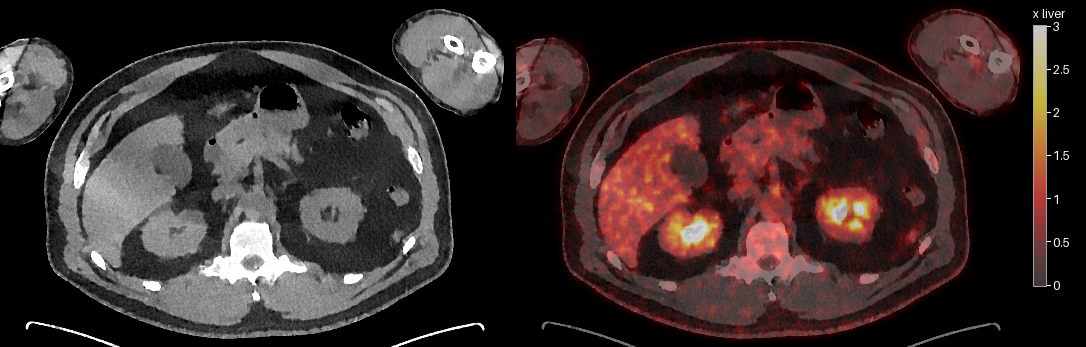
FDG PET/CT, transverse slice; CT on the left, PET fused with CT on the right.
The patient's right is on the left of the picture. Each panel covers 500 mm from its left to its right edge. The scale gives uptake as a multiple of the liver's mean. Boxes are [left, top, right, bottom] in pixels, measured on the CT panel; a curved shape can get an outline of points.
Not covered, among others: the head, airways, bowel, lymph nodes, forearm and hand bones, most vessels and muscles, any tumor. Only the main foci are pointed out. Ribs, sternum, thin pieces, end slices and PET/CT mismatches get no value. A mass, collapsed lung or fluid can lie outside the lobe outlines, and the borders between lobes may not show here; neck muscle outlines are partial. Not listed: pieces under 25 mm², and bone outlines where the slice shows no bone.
Abdominal level.
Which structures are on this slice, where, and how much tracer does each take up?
Outlined structures:
- Left adrenal gland: [282, 178, 294, 188]
- Gallbladder: [150, 144, 191, 183]; mean uptake 0.2 times the liver's
- Left kidney: [301, 187, 366, 243]; mean uptake 1.4 times the liver's
- Right kidney: [141, 210, 206, 257]; mean uptake 1.8 times the liver's
- Liver: [81, 115, 182, 266]; here 1.0 times the whole liver's mean
- Pancreas: [215, 132, 301, 174]; mean uptake 0.8 times the liver's
- Spleen: [394, 232, 398, 238]
- Stomach: [216, 80, 307, 143]; mean uptake 0.4 times the liver's
- Aorta: [245, 195, 266, 219]; mean uptake 0.8 times the liver's
- Inferior vena cava: [212, 183, 241, 199]; mean uptake 0.7 times the liver's
- Portal and splenic vein: [247, 150, 287, 168]
- Left deep back muscles: [261, 275, 342, 314]; mean uptake 0.2 times the liver's
- Right deep back muscles: [164, 279, 250, 320]; mean uptake 0.2 times the liver's
- Vertebra: [222, 221, 281, 286] and [253, 290, 258, 300]; mean uptake 0.8 times the liver's
- Right ribs: [74, 151, 86, 187] and [91, 251, 103, 269] and [200, 257, 223, 275] and [143, 281, 159, 289]
- Left ribs: [408, 147, 422, 172] and [405, 236, 414, 252] and [279, 256, 307, 272] and [345, 275, 362, 283]
On PET there is increased uptake at [310, 198, 331, 223], [333, 219, 345, 228] and [337, 202, 350, 216], in or next to the left kidney (highest among them: peak above 3 times the liver's mean, the top of the scale). On PET there is increased uptake at [159, 217, 193, 245], in or next to the right kidney (peak above 3 times the liver's mean, the top of the scale).